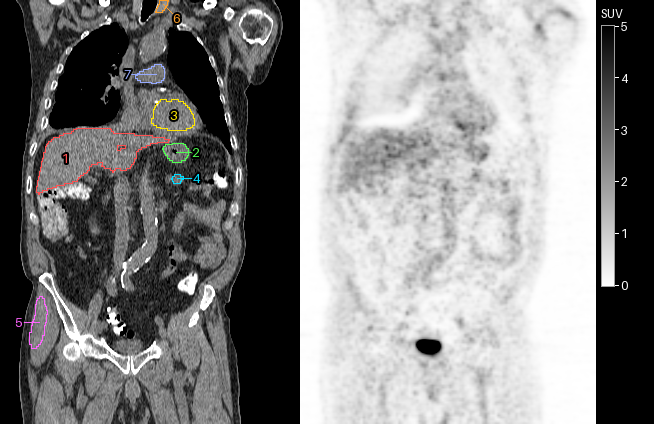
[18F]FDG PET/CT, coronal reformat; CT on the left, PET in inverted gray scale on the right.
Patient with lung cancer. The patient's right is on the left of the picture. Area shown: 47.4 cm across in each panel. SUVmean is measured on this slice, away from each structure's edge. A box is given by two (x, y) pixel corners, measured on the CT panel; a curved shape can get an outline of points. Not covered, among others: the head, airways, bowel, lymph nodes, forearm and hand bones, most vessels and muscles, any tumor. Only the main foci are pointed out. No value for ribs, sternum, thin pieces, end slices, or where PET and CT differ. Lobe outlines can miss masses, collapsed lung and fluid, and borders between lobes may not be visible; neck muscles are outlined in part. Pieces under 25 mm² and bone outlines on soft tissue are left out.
The plane lies in the middle of the trunk.
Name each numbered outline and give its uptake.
1: liver, SUVmean 1.9
2: stomach, SUVmean 2.0
3: left ventricle, SUVmean 1.6
4: pancreas, SUVmean 1.8
5: right gluteus medius, SUVmean 0.7
6: left thyroid lobe, SUVmean 1.4
7: pulmonary artery, SUVmean 1.5
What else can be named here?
Urinary bladder: (114, 340)-(141, 354); peak above SUV 5, the top of the scale
Gallbladder: (85, 176)-(89, 179)
Right kidney: (90, 225)-(98, 234)
Right lower lobe: (49, 101)-(114, 128); SUVmean 0.5
Right middle lobe: (56, 77)-(119, 115); SUVmean 0.6
Left upper lobe: (167, 30)-(230, 151); SUVmean 0.3
Right upper lobe: (60, 24)-(126, 83); SUVmean 0.4
Right thyroid lobe: (132, 0)-(140, 14); SUVmean 1.1
Myocardium: outline (170, 92) (183, 94) (196, 105) (201, 118) (201, 127) (197, 132) (186, 134) (185, 136) (175, 136) (174, 134) (155, 132) (150, 127) (150, 124) (152, 124) (156, 128) (166, 129) (167, 131) (186, 131) (195, 125) (194, 114) (183, 100) (178, 98) (167, 100) (164, 98); SUVmean 1.0
Left atrium: (150, 114)-(152, 117)
Right atrium: (121, 99)-(145, 128); SUVmean 1.1
Aorta: (126, 176)-(157, 265) and (140, 32)-(166, 63) and (139, 88)-(152, 100); SUVmean 1.4
Left common iliac artery: (120, 266)-(138, 290); SUVmean 1.4
Left iliac artery: (154, 315)-(163, 325)
Right iliac artery: (106, 276)-(116, 295); SUVmean 0.9
Right external iliac artery: (101, 321)-(106, 327)
Right common iliac artery: (123, 265)-(127, 269)
Left external iliac or femoral vein: (158, 325)-(166, 337)
Right iliac vein: (96, 323)-(102, 333)
Inferior vena cava: (113, 169)-(128, 267) and (111, 122)-(131, 132); SUVmean 1.1
Portal and splenic vein: (165, 176)-(170, 181)
Right gluteus minimus: (45, 289)-(58, 339); SUVmean 0.8
Left iliopsoas: (167, 293)-(201, 369); SUVmean 0.7
Right iliopsoas: (60, 295)-(98, 333) and (60, 364)-(78, 382); SUVmean 0.7
Left pubic bone: (131, 341)-(160, 374); SUVmean 1.0
Left ilium: (200, 285)-(213, 309) and (188, 311)-(197, 325); SUVmean 1.0
Right ilium, acetabulum and pubic bone: outline (43, 272) (51, 274) (55, 290) (69, 311) (80, 336) (82, 334) (91, 334) (94, 340) (101, 340) (102, 338) (112, 351) (118, 355) (128, 356) (128, 372) (126, 374) (107, 357) (85, 355) (78, 341) (69, 337) (59, 316) (54, 296) (39, 280); SUVmean 0.9
Left clavicle: (203, 0)-(215, 8); SUVmean 0.5
Right clavicle: (99, 0)-(108, 7)
Right femur: (63, 341)-(80, 361); SUVmean 0.3
Left humerus: (239, 8)-(272, 44); SUVmean 0.6
Right humerus: (49, 0)-(63, 5)
Left scapula: (225, 8)-(233, 20); SUVmean 1.2
Right ribs: (100, 19)-(110, 25) and (81, 32)-(87, 38) and (66, 47)-(70, 53) and (57, 64)-(62, 72) and (51, 81)-(56, 89) and (45, 99)-(50, 108) and (41, 118)-(46, 128) and (29, 143)-(35, 155) and (27, 176)-(30, 192) and (31, 212)-(33, 217)
Left ribs: (177, 24)-(189, 29) and (197, 38)-(201, 44) and (209, 56)-(213, 67) and (216, 77)-(222, 87) and (219, 96)-(224, 104) and (225, 113)-(230, 125) and (231, 135)-(236, 147) and (236, 167)-(239, 183) and (231, 203)-(237, 207)
A focus of increased uptake lies in the left arm or shoulder, at (237, 26)-(239, 29); peak SUV 2.8 in this picture.